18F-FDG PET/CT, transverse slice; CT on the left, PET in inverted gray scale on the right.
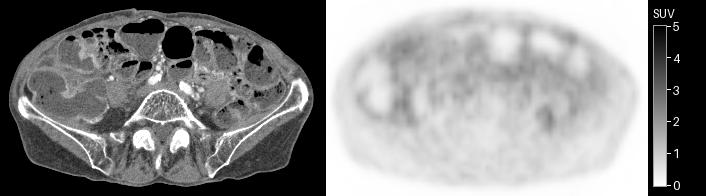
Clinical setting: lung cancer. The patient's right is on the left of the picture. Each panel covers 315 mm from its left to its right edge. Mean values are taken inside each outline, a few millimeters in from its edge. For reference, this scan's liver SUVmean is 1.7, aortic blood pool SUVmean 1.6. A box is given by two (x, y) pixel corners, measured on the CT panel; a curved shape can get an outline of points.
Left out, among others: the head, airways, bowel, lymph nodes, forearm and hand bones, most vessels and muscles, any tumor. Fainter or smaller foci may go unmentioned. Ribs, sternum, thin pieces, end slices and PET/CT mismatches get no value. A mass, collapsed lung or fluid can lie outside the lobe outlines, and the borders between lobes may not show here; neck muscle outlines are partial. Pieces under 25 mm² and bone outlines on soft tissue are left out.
Pelvic level.
[{"structure": "left iliac artery", "location": "(179, 81)-(200, 97)"}, {"structure": "right iliac artery", "location": "(148, 75)-(160, 83)"}, {"structure": "left iliac vein", "location": "(156, 81)-(180, 94)"}, {"structure": "right iliac vein", "location": "(136, 87)-(146, 97)"}, {"structure": "left paraspinal muscles", "location": "(167, 152)-(203, 182)", "uptake": "mean SUV 0.7"}, {"structure": "right paraspinal muscles", "location": "(116, 147)-(153, 182)", "uptake": "mean SUV 0.7"}, {"structure": "left gluteus medius", "location": "outline (290, 112) (294, 112) (294, 117) (289, 122) (243, 156) (236, 156) (245, 141)", "uptake": "mean SUV 0.6"}, {"structure": "right gluteus medius", "location": "outline (37, 121) (53, 127) (78, 144) (86, 157) (83, 160) (79, 159) (66, 146) (51, 139) (37, 126)", "uptake": "mean SUV 0.7"}, {"structure": "left psoas muscle", "location": "(205, 81)-(229, 108)", "uptake": "mean SUV 1.3"}, {"structure": "left iliacus muscle", "location": "outline (271, 104) (275, 104) (274, 108) (254, 122) (233, 128) (228, 125) (231, 121) (240, 120)"}, {"structure": "right psoas muscle", "location": "(105, 81)-(129, 106)", "uptake": "mean SUV 1.2"}, {"structure": "right iliacus muscle", "location": "(53, 115)-(86, 126)"}, {"structure": "left iliac bone", "location": "outline (299, 77) (307, 86) (303, 106) (270, 120) (245, 137) (233, 150) (229, 162) (212, 177) (208, 176) (205, 163) (216, 151) (219, 138) (231, 130) (255, 124) (270, 114) (287, 97) (291, 81)", "uptake": "mean SUV 0.8"}, {"structure": "right iliac bone", "location": "outline (22, 95) (53, 120) (100, 137) (106, 156) (112, 161) (110, 173) (105, 174) (91, 166) (87, 152) (60, 129) (36, 117) (22, 116) (17, 108) (17, 100)", "uptake": "mean SUV 0.8"}, {"structure": "sacrum", "location": "(110, 132)-(124, 142)"}, {"structure": "vertebra", "location": "(125, 90)-(204, 128) and (138, 134)-(153, 149) and (170, 134)-(186, 151) and (156, 155)-(160, 166)", "uptake": "mean SUV 0.8"}]